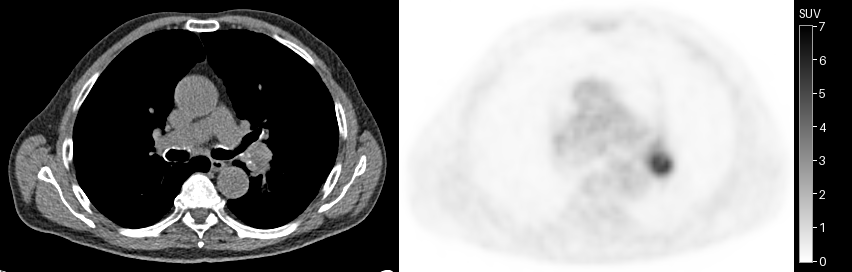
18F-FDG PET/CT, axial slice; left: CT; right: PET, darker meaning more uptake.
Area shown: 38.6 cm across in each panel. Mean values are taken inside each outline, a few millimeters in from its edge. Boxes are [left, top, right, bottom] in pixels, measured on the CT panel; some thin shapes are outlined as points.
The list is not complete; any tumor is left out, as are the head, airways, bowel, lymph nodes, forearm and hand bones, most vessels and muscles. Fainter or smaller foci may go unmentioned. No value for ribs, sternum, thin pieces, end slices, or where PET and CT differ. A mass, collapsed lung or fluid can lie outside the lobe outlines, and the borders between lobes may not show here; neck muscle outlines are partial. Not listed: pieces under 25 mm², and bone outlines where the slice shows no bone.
Thoracic level.
Left lower lobe, [228, 140, 337, 227] and [234, 160, 245, 169], SUVmean 0.3. Right lower lobe, [77, 157, 210, 227], SUVmean 0.3. Right middle lobe at [78, 116, 119, 159]. Left upper lobe, [201, 29, 337, 152], SUVmean 0.3. Right upper lobe, [74, 31, 204, 170], SUVmean 0.2. Aorta [175, 76, 217, 115] and [217, 166, 248, 198]: SUVmean 1.4. Pulmonary artery [169, 108, 240, 145] and [251, 142, 271, 169]: SUVmean 1.5 away from the focus. Left deep back muscles [206, 228, 240, 246]: SUVmean 0.7. Right deep back muscles, [161, 228, 194, 246], SUVmean 0.6. The left scapula is at outline 362,157 365,158 363,172 352,180 344,194 336,202 327,209 320,211 319,209 323,204 332,202 340,195 350,181. Right scapula: outline 43,167 50,170 68,205 75,212 89,219 93,226 87,224 68,208 52,183 38,176. Sternum: [186, 20, 219, 31]. Vertebrae (parts of two levels): [179, 176, 219, 209] and [183, 213, 193, 221] and [206, 214, 216, 221] and [186, 220, 217, 235]. The right ribs are at [74, 74, 96, 110] and [63, 140, 71, 169] and [74, 186, 91, 213] and outline 177,197 183,208 181,216 157,234 128,235 121,232 148,228 165,220 175,211. The left ribs are at [277, 37, 313, 64] and [335, 103, 345, 138] and [322, 165, 339, 199] and outline 221,202 227,216 249,228 274,230 296,224 284,235 268,238 241,236 218,216 216,208.
A focus of increased uptake lies at the edge of the pulmonary artery, at [250, 156, 273, 176]; peak SUV 5.2 in this picture.